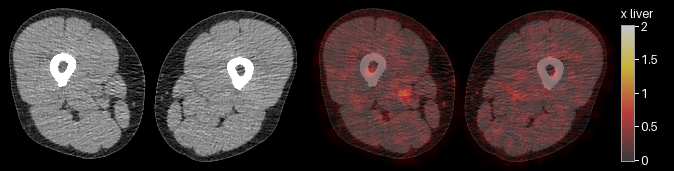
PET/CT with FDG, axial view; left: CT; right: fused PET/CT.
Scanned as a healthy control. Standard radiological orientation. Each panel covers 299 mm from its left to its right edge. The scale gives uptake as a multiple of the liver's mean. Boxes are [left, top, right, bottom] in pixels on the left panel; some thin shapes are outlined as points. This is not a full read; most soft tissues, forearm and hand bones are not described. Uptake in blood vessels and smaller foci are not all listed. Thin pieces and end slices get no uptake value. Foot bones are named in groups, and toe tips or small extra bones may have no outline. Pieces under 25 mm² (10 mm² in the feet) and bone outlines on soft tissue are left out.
The slice passes through the thighs.
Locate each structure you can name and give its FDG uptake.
[{"structure": "left femur", "location": "[227, 56, 253, 89]", "uptake": "mean uptake 0.2 times the liver's"}, {"structure": "right femur", "location": "[50, 53, 76, 86]", "uptake": "mean uptake 0.3 times the liver's"}]